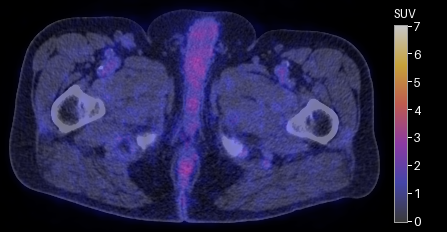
18F-FDG PET/CT, axial slice; PET fused with CT.
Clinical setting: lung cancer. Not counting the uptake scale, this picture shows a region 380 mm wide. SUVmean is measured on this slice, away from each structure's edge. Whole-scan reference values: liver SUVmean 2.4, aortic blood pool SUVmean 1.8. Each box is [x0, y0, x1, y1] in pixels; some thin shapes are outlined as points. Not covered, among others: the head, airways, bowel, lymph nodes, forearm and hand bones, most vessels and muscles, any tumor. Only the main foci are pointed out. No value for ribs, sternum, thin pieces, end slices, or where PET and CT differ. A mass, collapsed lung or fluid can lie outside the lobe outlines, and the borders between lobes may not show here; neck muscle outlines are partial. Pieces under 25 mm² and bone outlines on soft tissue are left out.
The slice passes through the pelvis.
Left gluteus maximus, [220, 154, 347, 207], SUVmean about 0.7. Right gluteus maximus, [40, 142, 146, 206], SUVmean about 0.7. The left inferior pubic (ischiopubic) ramus and ischium are at [220, 134, 242, 156]. The right inferior pubic (ischiopubic) ramus and ischium are at [137, 133, 156, 149]. Left femur, [287, 99, 338, 143], SUVmean about 0.7. Right femur [51, 85, 104, 132]: SUVmean about 0.6.